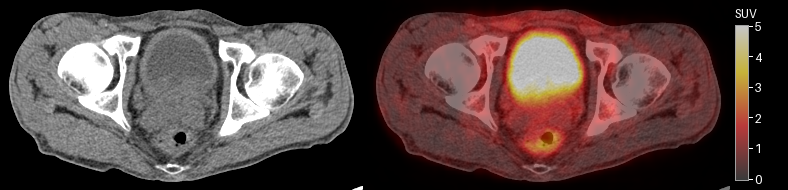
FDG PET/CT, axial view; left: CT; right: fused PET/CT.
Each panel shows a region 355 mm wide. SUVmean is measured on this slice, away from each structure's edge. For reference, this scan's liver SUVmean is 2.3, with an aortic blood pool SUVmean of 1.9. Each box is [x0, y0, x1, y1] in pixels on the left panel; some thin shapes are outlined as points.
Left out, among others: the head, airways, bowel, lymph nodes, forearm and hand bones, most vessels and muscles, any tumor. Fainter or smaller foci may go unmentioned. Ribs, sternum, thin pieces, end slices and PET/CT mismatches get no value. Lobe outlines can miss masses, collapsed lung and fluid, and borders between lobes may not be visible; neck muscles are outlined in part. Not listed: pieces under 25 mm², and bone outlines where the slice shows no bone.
Pelvis.
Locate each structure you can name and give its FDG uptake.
Structures:
Bladder: [141, 29, 216, 94]; peak above the display maximum of SUV 5
Left external iliac or femoral artery: [254, 29, 261, 38]
Right external iliac or femoral artery: [99, 19, 107, 27]
Left external iliac or femoral vein: [244, 32, 253, 39]
Right external iliac or femoral vein: [108, 23, 116, 30]
Left gluteus maximus: outline 337,111 340,118 323,133 293,139 224,164 202,165 204,157 224,143 255,136 321,112; mean SUV 0.5
Right gluteus maximus: outline 23,106 110,132 141,152 147,162 146,170 139,171 123,162 57,147 27,121; mean SUV 0.5
Right gluteus medius: [14, 59, 46, 108]; mean SUV 0.7
Left gluteus minimus: [310, 65, 321, 93]
Right gluteus minimus: [36, 71, 66, 101]
Left iliopsoas muscle: [262, 29, 295, 50]; mean SUV 0.6
Right iliopsoas muscle: [59, 17, 103, 38]; mean SUV 0.7
Left pelvic bone around the acetabulum: [219, 40, 269, 136]; mean SUV 1.2
Right pelvic bone around the acetabulum: outline 114,35 139,37 138,50 127,60 121,89 121,110 127,122 126,128 79,101 80,95 104,87 110,74 110,63 113,69 116,68 116,60 104,47 105,40; mean SUV 1.1
Coccyx or lowest sacrum: [162, 165, 183, 173]
Left femur: [245, 53, 303, 109]; mean SUV 0.5
Right femur: [57, 43, 112, 95]; mean SUV 0.5